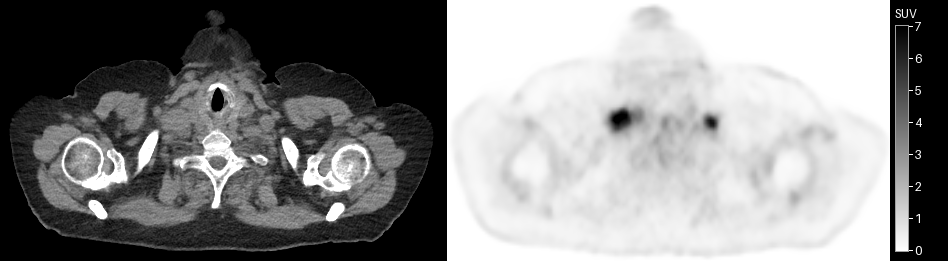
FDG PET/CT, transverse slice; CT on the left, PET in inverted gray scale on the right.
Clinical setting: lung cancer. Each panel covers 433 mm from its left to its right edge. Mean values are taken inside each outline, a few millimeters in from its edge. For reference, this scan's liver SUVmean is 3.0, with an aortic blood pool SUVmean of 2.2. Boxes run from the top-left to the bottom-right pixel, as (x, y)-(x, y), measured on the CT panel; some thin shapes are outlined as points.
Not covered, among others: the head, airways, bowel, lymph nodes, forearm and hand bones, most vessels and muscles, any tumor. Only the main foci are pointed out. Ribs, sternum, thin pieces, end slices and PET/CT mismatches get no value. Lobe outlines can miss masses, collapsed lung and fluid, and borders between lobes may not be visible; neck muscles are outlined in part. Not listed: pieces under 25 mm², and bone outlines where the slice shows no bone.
Level of the thoracic inlet.
Outlined structures:
- Left thyroid lobe: (229, 98)-(243, 121)
- Right thyroid lobe: (198, 107)-(209, 123)
- Left deep back muscles: (224, 174)-(250, 205); SUVmean 1.0
- Right deep back muscles: (185, 173)-(211, 202); SUVmean 1.0
- Left clavicle: (282, 138)-(298, 168)
- Right clavicle: (137, 132)-(156, 171)
- Left humerus: (330, 144)-(369, 187); SUVmean 0.5
- Right humerus: (62, 137)-(103, 187); SUVmean 0.4
- Left scapula: (303, 154)-(348, 190) and (327, 203)-(344, 220); SUVmean 1.0
- Right scapula: (89, 150)-(128, 188) and (88, 200)-(106, 218); SUVmean 1.1
- Vertebrae (parts of two levels): (201, 131)-(230, 150) and outline (226, 150) (246, 159) (251, 165) (228, 176) (220, 190) (218, 204) (213, 207) (215, 189) (210, 177) (200, 168) (182, 168) (181, 161) (208, 152) (215, 154) (206, 157) (206, 161) (215, 171) (220, 171) (228, 159) (219, 153); SUVmean 1.7
- Right rib: (175, 159)-(185, 163)
- Left rib: (252, 155)-(266, 164)
There is a focus of increased uptake in the lower neck, right of the midline (peak above SUV 7, the top of the scale), at (162, 109)-(186, 130). There is a focus of increased uptake in the lower neck, left of the midline (peak SUV 6.5 in this picture), at (258, 116)-(269, 128).